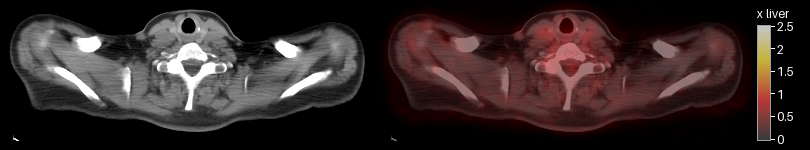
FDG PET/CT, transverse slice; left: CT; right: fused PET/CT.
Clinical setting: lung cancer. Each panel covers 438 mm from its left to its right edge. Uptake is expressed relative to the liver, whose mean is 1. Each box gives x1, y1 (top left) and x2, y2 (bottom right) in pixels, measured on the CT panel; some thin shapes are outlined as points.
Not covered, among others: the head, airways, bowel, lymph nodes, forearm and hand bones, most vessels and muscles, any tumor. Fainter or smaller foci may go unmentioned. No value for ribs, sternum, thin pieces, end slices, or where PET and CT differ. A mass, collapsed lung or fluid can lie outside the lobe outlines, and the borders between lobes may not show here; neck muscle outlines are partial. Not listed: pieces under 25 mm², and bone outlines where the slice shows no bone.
Lower neck and top of the chest.
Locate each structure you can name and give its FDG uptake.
Left thyroid lobe at x1=200 y1=28 x2=206 y2=40. Right thyroid lobe at x1=170 y1=26 x2=175 y2=33. Left deep back muscles, x1=196 y1=78 x2=217 y2=103, mean uptake 0.4 times the liver's. The right deep back muscles are at x1=159 y1=75 x2=184 y2=102, mean uptake 0.3 times the liver's. The left clavicle is at x1=277 y1=42 x2=302 y2=58. Right clavicle at x1=72 y1=38 x2=98 y2=51. The left scapula is at outline 327,69 331,71 325,78 284,95 295,83 315,72. Right scapula: outline 48,65 58,65 72,72 95,96 85,93 75,83 49,70 and x1=41 y1=30 x2=52 y2=57 and x1=123 y1=81 x2=128 y2=92. Vertebrae (parts of three levels): x1=183 y1=43 x2=196 y2=48 and x1=162 y1=47 x2=215 y2=72 and x1=157 y1=61 x2=174 y2=72 and outline 210,63 222,63 226,69 223,72 204,75 193,87 190,109 186,109 190,89 178,65 192,78 203,66.